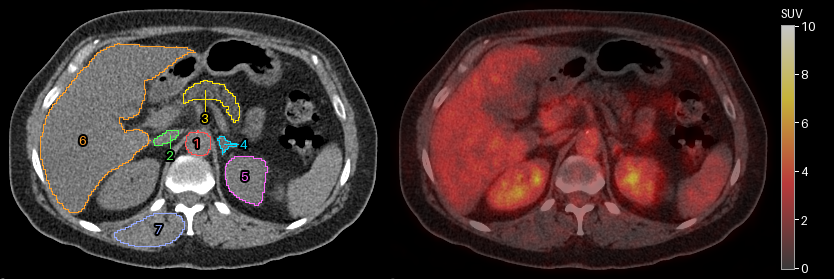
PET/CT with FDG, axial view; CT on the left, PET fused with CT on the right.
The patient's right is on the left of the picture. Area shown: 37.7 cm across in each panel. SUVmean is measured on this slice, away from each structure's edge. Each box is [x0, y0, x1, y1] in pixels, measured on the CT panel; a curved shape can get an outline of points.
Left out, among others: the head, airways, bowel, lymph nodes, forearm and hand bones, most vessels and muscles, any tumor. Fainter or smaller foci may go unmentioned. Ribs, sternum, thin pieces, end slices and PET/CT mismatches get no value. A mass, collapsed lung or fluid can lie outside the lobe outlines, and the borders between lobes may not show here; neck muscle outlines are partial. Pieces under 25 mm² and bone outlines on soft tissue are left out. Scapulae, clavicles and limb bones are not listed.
The slice passes through the abdomen.
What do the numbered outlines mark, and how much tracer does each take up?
1: aorta, SUVmean about 3.3, above the liver
2: inferior vena cava
3: pancreas, SUVmean about 0.8, well below the liver
4: left adrenal gland
5: left kidney, SUVmean about 4.2, above the liver
6: liver, SUVmean about 2.7
7: right deep back muscles, SUVmean about 0.8
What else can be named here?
Right kidney: [97, 158, 159, 209]; SUVmean about 4.2, above the liver
Spleen: [286, 144, 341, 215]; SUVmean about 2.2, below the liver
Stomach: [153, 38, 279, 92]; SUVmean about 0.2, well below the liver
Portal and splenic vein: [148, 106, 179, 125] and [208, 101, 227, 131]; SUVmean about 2.8, similar to the liver
Left deep back muscles: [196, 210, 270, 246]; SUVmean about 0.7
Vertebrae (parts of two levels): [176, 156, 190, 162] and [166, 176, 213, 192] and [176, 204, 202, 234]
Right ribs: [45, 87, 59, 105] and [32, 149, 42, 180] and [151, 200, 163, 210] and [80, 221, 98, 229]
Left ribs: [334, 96, 344, 117] and [342, 160, 349, 183] and [217, 203, 228, 213] and [288, 218, 305, 228]
On PET there is increased uptake at [232, 165, 249, 193] and [257, 183, 260, 191], in or next to the left kidney (highest among them: peak SUV 7.0 in this picture). On PET there is increased uptake at [108, 184, 138, 203], [127, 174, 131, 182] and [142, 169, 151, 186], in or next to the right kidney (highest among them: peak SUV 6.9 in this picture).